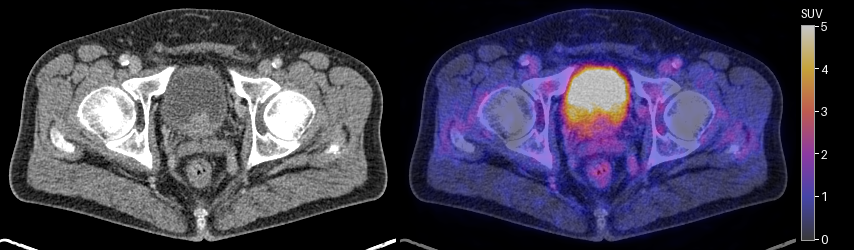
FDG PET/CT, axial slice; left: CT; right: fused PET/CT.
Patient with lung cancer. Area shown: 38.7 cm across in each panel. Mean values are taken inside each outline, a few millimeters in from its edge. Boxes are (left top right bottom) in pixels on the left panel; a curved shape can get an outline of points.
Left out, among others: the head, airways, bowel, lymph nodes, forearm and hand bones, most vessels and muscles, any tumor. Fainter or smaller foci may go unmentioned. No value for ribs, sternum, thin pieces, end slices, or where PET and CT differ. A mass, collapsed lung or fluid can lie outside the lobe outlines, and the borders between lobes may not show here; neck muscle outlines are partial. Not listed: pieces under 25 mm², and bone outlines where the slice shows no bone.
Pelvic level.
Anatomy and uptake:
- Urinary bladder: (162 67 225 125); peak above SUV 5, the top of the scale
- Left external iliac or femoral artery: (271 58 281 67)
- Right femoral artery: (119 55 127 64)
- Left external iliac or femoral vein: (258 61 272 75)
- Right femoral vein: (128 56 141 72)
- Left gluteus maximus: (219 158 363 226); SUVmean 0.6
- Right gluteus maximus: outline 39,155 64,164 93,168 141,185 177,213 180,226 177,229 164,228 95,198 41,188 31,175; SUVmean 0.6
- Left gluteus medius: (324 155 340 161)
- Right gluteus medius: (36 98 60 151); SUVmean 1.1
- Left gluteus minimus: (321 96 335 135)
- Right gluteus minimus: (58 122 63 132)
- Left iliopsoas: (279 62 315 84); SUVmean 1.0
- Right iliopsoas: (90 61 115 78); SUVmean 0.7
- Left hip bone around the acetabulum: outline 228,70 247,78 267,78 278,85 278,91 264,101 263,107 274,98 267,105 267,118 279,133 297,138 295,149 281,157 247,167 253,143 250,110 247,101 235,91; SUVmean 1.2
- Right hip bone around the acetabulum: outline 168,67 175,67 169,83 152,99 147,113 147,147 152,159 148,167 134,157 110,149 107,139 126,132 135,112 137,118 141,109 141,104 132,95 128,94 128,97 121,91 125,91 122,84 128,79 157,75; SUVmean 1.2
- Left femur: (263 89 315 140) and (326 142 338 153); SUVmean 0.5
- Right femur: (75 86 135 141) and (51 128 73 152); SUVmean 0.6